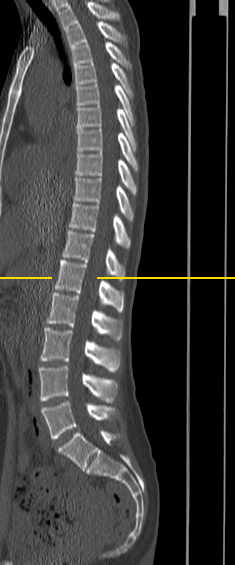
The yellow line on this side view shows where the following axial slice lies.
The line crosses the L1 vertebral body.
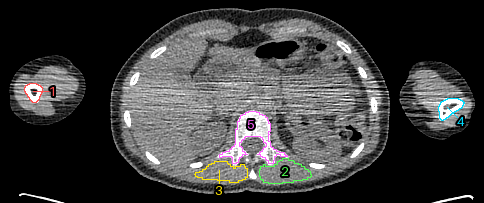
Axial CT, soft-tissue window.
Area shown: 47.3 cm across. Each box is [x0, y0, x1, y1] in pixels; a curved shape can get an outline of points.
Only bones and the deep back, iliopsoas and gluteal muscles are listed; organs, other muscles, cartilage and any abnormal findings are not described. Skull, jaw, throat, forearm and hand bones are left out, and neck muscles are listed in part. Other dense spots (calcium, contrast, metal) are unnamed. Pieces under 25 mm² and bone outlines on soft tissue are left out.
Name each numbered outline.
1: right humerus
2: left paraspinal muscles
3: right paraspinal muscles
4: left humerus
5: L1
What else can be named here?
Part of T12: [249, 171, 254, 177]
Left rib 8: [337, 41, 350, 51]
Left rib 9: [359, 67, 365, 76]
Left rib 10: [371, 97, 376, 111]
Left rib 11: [351, 143, 362, 156]
Left rib 12: [311, 163, 324, 168]
Right rib 8: [152, 47, 165, 57]
Right rib 9: [131, 72, 137, 83]
Right rib 10: [125, 111, 130, 125]
Right rib 11: [146, 152, 157, 163]
Right rib 12: [189, 163, 201, 167]